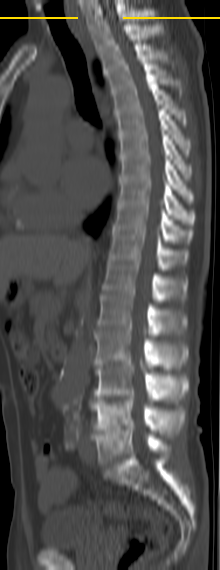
The yellow line on this side view shows where the following axial slice lies.
The line crosses the T1 vertebral body.
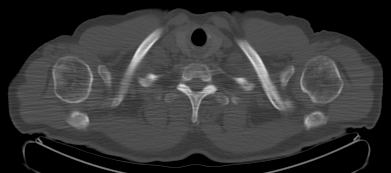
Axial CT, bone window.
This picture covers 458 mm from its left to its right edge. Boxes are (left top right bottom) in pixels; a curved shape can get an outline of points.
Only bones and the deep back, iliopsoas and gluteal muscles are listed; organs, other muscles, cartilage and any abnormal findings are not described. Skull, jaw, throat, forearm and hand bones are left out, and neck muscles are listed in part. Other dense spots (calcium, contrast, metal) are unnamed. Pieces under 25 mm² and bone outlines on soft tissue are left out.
[{"structure": "T1 vertebra", "location": "(181 63 211 81) and outline 177,86 188,88 193,92 199,92 204,88 215,88 212,93 205,95 199,102 196,121 191,119 193,108 189,97"}, {"structure": "part of T2", "location": "(216 93 228 104) and (165 93 176 101) and (205 85 214 88) and (179 84 187 87)"}, {"structure": "left 1st rib", "location": "(232 78 252 90)"}, {"structure": "left 2nd rib", "location": "(232 98 236 102)"}, {"structure": "right 1st rib", "location": "(139 74 160 86)"}, {"structure": "left clavicle", "location": "outline 240,41 245,41 254,50 271,82 284,97 292,101 291,109 282,111 273,105 250,59 240,46"}, {"structure": "right clavicle", "location": "outline 157,29 161,30 160,34 141,59 121,101 114,106 106,103 105,98 120,89 141,43"}, {"structure": "left humerus", "location": "(300 57 342 103)"}, {"structure": "right humerus", "location": "(52 57 93 103)"}, {"structure": "left scapula", "location": "(305 110 326 127) and (282 68 293 83)"}, {"structure": "right scapula", "location": "(66 109 88 127) and (99 67 109 83) and (87 90 100 101)"}, {"structure": "left deep back muscles", "location": "(200 99 222 126)"}, {"structure": "right deep back muscles", "location": "(166 96 190 124)"}]